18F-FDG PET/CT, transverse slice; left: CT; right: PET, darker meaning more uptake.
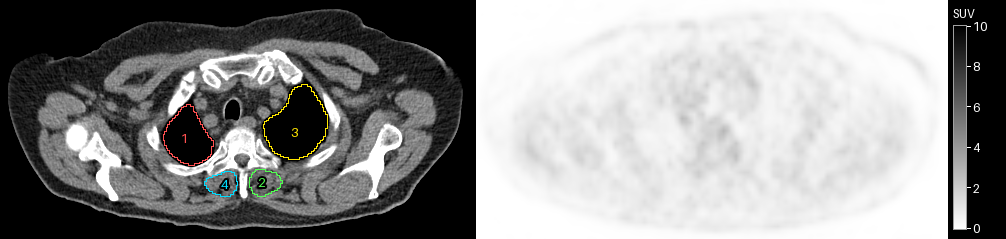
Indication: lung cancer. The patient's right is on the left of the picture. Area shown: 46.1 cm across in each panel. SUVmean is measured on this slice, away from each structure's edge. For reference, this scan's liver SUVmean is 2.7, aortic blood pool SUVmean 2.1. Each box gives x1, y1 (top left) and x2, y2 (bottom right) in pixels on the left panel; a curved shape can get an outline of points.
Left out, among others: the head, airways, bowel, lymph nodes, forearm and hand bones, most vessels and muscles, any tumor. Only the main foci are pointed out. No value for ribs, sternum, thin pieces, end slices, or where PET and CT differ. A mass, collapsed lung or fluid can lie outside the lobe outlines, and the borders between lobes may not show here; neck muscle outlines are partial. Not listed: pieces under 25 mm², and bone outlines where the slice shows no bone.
The slice passes through the thoracic inlet.
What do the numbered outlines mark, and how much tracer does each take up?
1: right upper lobe, SUVmean about 0.5, well below the liver
2: left deep back muscles, SUVmean about 0.9
3: left upper lobe, SUVmean about 0.6, well below the liver
4: right deep back muscles, SUVmean about 0.9
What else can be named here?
Left clavicle: x1=257 y1=67 x2=274 y2=83
Right clavicle: x1=202 y1=71 x2=220 y2=87
Right humerus: x1=66 y1=125 x2=88 y2=150; SUVmean about 0.8
Left scapula: outline 387,124 400,132 401,141 385,153 376,185 377,195 369,198 372,183 367,174 342,173 368,157 381,129; SUVmean about 1.1
Right scapula: outline 90,132 96,132 104,146 120,161 121,167 113,169 109,175 116,200 112,200 97,181 99,163 78,155 78,149; SUVmean about 1.2
Sternum: x1=206 y1=52 x2=268 y2=79
Vertebrae (parts of two levels): x1=226 y1=131 x2=234 y2=140 and outline 243,131 253,135 254,153 273,161 276,166 249,166 251,157 241,151 233,155 236,166 229,166 211,176 209,169 228,156 234,134 and x1=240 y1=171 x2=247 y2=197
Right ribs: x1=169 y1=72 x2=193 y2=114 and x1=147 y1=127 x2=159 y2=150 and outline 222,142 225,145 224,154 205,170 180,174 169,170 166,166 170,164 194,167 205,163 219,149
Left ribs: x1=278 y1=52 x2=302 y2=83 and x1=324 y1=95 x2=339 y2=128 and x1=257 y1=140 x2=268 y2=154 and x1=306 y1=146 x2=334 y2=166